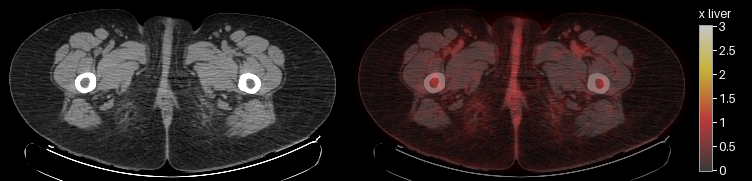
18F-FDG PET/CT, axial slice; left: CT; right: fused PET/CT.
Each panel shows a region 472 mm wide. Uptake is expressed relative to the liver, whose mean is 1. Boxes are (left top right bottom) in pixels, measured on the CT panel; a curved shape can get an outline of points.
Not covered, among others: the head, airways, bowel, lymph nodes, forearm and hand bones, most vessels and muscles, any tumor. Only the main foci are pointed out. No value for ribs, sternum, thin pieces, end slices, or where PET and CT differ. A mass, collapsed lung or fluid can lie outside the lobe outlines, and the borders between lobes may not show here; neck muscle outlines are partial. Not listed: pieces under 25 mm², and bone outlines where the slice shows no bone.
Upper thighs.
Left gluteus maximus, (230 101 271 133), mean uptake 0.2 times the liver's. Right gluteus maximus, (67 100 98 126), mean uptake 0.2 times the liver's. Left femur, (239 73 260 93), mean uptake 0.5 times the liver's. The right femur is at (75 72 95 92), mean uptake 0.6 times the liver's.